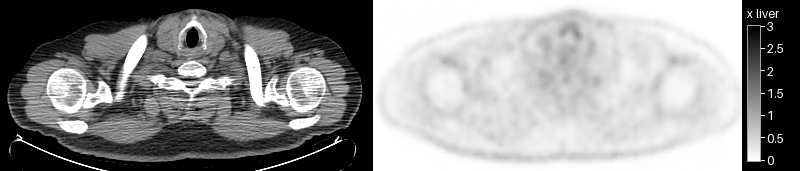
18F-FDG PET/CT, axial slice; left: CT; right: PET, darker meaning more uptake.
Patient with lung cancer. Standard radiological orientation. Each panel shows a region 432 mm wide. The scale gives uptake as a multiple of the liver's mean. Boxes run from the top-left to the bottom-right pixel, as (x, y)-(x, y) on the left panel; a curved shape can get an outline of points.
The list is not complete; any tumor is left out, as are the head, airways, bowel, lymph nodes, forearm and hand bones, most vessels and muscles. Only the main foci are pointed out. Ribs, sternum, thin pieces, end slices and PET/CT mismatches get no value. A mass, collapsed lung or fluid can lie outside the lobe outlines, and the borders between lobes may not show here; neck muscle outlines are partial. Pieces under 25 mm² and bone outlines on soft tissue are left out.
Level of the thoracic inlet.
Left deep back muscles at (196, 93)-(216, 117). Right deep back muscles: (160, 92)-(182, 114). The left clavicle is at (247, 49)-(265, 105). Right clavicle at outline (142, 36) (144, 48) (126, 79) (121, 96) (115, 98) (121, 90) (120, 83) (127, 56). Left humerus at (286, 68)-(324, 111). Right humerus at (47, 68)-(87, 112). Left scapula: (264, 79)-(289, 106) and (290, 116)-(317, 128). The right scapula is at (82, 82)-(112, 107) and (59, 120)-(86, 132). Vertebrae (parts of two levels): (178, 61)-(205, 76) and (158, 78)-(186, 90) and (199, 78)-(223, 88) and (186, 88)-(199, 100). Right rib: (152, 75)-(164, 82). Left rib at (220, 78)-(230, 84).